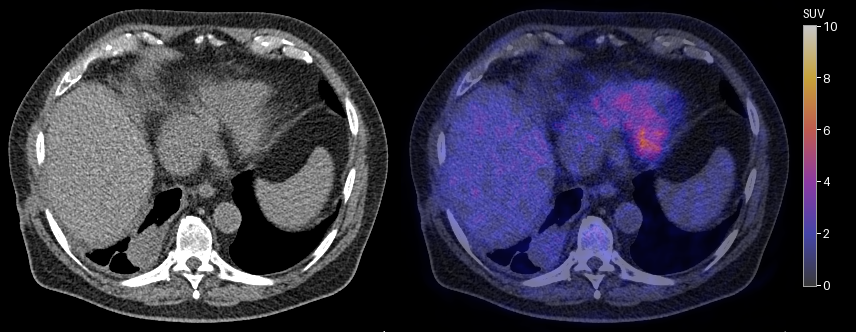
18F-FDG PET/CT, axial slice; left: CT; right: fused PET/CT.
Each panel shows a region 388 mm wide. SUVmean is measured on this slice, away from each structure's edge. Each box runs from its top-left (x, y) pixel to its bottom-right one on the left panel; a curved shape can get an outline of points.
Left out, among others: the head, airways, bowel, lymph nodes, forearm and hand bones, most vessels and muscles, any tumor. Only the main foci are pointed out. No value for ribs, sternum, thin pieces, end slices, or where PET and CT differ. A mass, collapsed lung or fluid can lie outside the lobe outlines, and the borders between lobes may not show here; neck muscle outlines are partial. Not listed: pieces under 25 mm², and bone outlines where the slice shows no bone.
Level of the lung bases and upper abdomen.
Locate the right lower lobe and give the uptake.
At (86, 235) to (139, 272) and (135, 189) to (181, 235); SUVmean about 0.8.
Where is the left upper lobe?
At (320, 83) to (342, 114).
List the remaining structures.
Myocardium: (229, 107) to (276, 158); SUVmean about 4.3
Left lower lobe: (229, 172) to (336, 274); SUVmean about 0.5
Right deep back muscles: (137, 276) to (190, 300); SUVmean about 1.0
Right atrium: (159, 113) to (202, 157); SUVmean about 1.8
Vertebrae (parts of three levels): (174, 216) to (211, 269) and (183, 273) to (202, 288) and (194, 290) to (198, 297); SUVmean about 1.8
Right ventricle: (186, 86) to (265, 132); SUVmean about 2.8
Inferior vena cava: (160, 150) to (198, 175); SUVmean about 1.4
Spleen: (256, 147) to (332, 226); SUVmean about 1.3
Liver: (46, 84) to (153, 246); SUVmean about 1.9
Left deep back muscles: (200, 278) to (253, 302); SUVmean about 0.9
Aorta: (212, 203) to (241, 232); SUVmean about 1.2
Left ribs: (346, 101) to (356, 135) and (344, 170) to (353, 201) and (303, 230) to (335, 270) and outline (213, 251) (231, 268) (266, 279) (268, 282) (249, 283) (226, 278) (211, 261)
Right ribs: (55, 73) to (79, 95) and (37, 133) to (44, 164) and (47, 213) to (80, 264) and outline (171, 252) (174, 253) (175, 260) (160, 279) (138, 285) (126, 284) (129, 279) (155, 270)